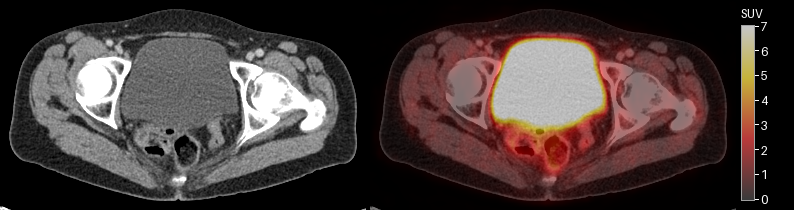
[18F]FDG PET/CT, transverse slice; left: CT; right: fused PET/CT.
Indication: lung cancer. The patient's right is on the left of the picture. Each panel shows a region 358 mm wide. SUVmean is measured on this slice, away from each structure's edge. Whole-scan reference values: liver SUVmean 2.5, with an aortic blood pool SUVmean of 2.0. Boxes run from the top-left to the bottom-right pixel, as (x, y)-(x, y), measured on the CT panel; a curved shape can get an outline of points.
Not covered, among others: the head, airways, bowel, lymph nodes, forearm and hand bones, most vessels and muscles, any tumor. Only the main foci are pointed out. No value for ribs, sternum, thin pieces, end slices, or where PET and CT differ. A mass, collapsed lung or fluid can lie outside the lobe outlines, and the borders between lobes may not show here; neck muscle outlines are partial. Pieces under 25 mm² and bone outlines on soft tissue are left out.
Pelvic level.
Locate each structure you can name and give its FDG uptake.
Anatomy and uptake:
- Bladder: (122, 38)-(236, 122); peak above the display maximum of SUV 7
- Left femoral artery: (255, 49)-(263, 55)
- Right external iliac or femoral artery: (106, 39)-(112, 46)
- Left femoral vein: (246, 52)-(254, 60)
- Right external iliac or femoral vein: (115, 44)-(122, 52)
- Left gluteus maximus: outline (307, 133) (322, 136) (322, 142) (312, 151) (228, 179) (203, 182) (207, 172) (241, 152); mean SUV 0.8
- Right gluteus maximus: outline (43, 118) (65, 121) (108, 139) (148, 170) (152, 185) (141, 185) (61, 148) (47, 131); mean SUV 0.9
- Right gluteus medius: (30, 66)-(60, 117); mean SUV 0.9
- Right gluteus minimus: (53, 81)-(78, 111); mean SUV 0.9
- Left iliopsoas muscle: (264, 52)-(297, 80); mean SUV 0.9
- Right iliopsoas muscle: (75, 36)-(108, 55); mean SUV 1.0
- Left pelvic bone around the acetabulum: outline (229, 61) (262, 69) (260, 77) (249, 81) (246, 95) (250, 103) (252, 99) (260, 109) (279, 118) (274, 125) (256, 132) (240, 145) (238, 139) (243, 135) (246, 118) (241, 86) (230, 72); mean SUV 1.4
- Right iliac bone and acetabulum: (79, 56)-(131, 128); mean SUV 0.9
- Left femur: (251, 72)-(324, 129); mean SUV 0.6
- Right femur: (76, 64)-(111, 97); mean SUV 0.5